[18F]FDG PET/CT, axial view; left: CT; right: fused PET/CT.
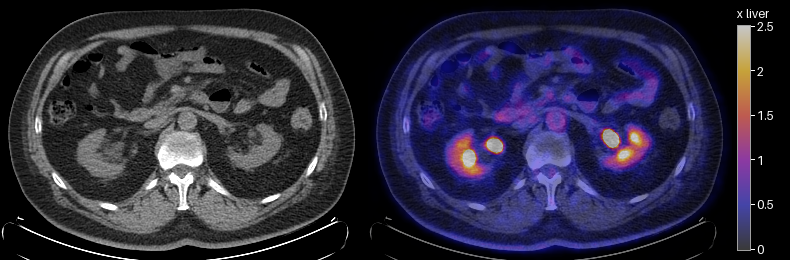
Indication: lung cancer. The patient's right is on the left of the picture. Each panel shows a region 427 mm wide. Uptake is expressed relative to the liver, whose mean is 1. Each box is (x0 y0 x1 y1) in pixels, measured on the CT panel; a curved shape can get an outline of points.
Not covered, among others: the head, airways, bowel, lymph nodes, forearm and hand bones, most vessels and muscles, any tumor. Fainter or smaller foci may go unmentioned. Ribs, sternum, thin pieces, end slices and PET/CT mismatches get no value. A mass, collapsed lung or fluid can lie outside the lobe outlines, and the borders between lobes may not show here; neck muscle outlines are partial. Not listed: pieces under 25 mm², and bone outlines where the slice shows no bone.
Abdomen.
| Structure | Location | Uptake |
|---|---|---|
| left kidney | (228 124 281 169) | mean uptake 1.8 times the liver's |
| right kidney | (77 129 123 177) | mean uptake 1.7 times the liver's |
| pancreas | (154 101 168 113) | - |
| aorta | (178 110 196 129) | mean uptake 0.7 times the liver's |
| inferior vena cava | (145 115 165 127) | - |
| left deep back muscles | (189 187 251 227) | mean uptake 0.3 times the liver's |
| right deep back muscles | (118 189 176 229) | mean uptake 0.3 times the liver's |
| vertebra | (158 146 202 169) and (169 175 192 209) | - |
| right ribs | (35 118 40 132) and (53 174 64 186) and (146 179 157 188) and (100 203 116 209) | - |
| left ribs | (320 104 326 120) and (307 158 316 175) and (208 179 227 194) and (261 194 278 203) | - |
Increased uptake in or close to the left kidney lies at (234 129 250 147), (250 150 262 159) and (262 133 271 143); brightest of these: peak above 2.5 times the liver's mean, the top of the scale. On PET there is increased uptake at (94 149 107 167) and (118 138 134 152), in or next to the right kidney (highest among them: peak above 2.5 times the liver's mean, the top of the scale).